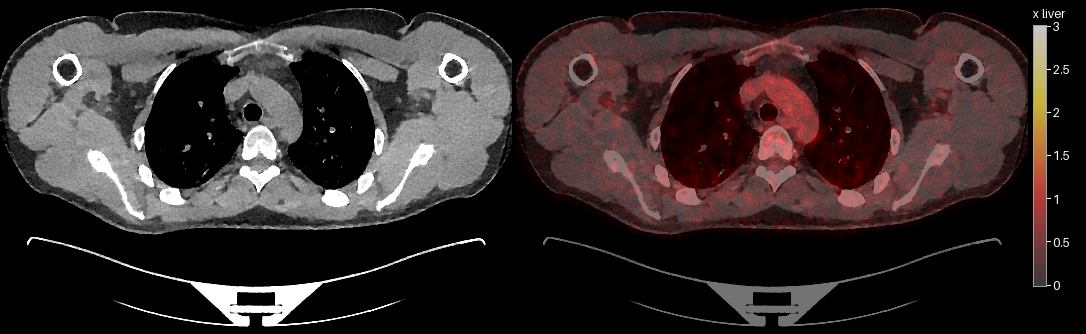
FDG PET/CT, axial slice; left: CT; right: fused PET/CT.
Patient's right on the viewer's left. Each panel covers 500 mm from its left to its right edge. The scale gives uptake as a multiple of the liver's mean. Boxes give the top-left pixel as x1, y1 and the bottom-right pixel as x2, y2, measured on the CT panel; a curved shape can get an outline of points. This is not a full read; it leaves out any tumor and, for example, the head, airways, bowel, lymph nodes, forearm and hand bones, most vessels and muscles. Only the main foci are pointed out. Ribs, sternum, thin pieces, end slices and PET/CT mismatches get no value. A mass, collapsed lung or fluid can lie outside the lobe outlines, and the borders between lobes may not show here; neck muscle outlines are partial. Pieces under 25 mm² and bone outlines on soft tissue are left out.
Chest.
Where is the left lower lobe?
Outline 290,152 312,160 343,177 349,184 341,188 321,187 292,161.
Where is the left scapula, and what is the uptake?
Outline 421,145 432,146 433,153 429,161 410,172 397,198 378,208 379,203 399,187; mean uptake 0.5 times the liver's.
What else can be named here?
Left upper lobe: x1=288 y1=54 x2=375 y2=182; mean uptake 0.2 times the liver's
Sternum: outline 258,40 284,47 289,56 261,47 247,47 234,58 228,58 229,52
Left ribs: x1=341 y1=58 x2=367 y2=88 and x1=375 y1=127 x2=384 y2=153 and x1=358 y1=172 x2=373 y2=193 and x1=319 y1=191 x2=348 y2=205
Left deep back muscles: x1=263 y1=180 x2=300 y2=208; mean uptake 0.3 times the liver's
Right scapula: outline 90,151 100,152 105,157 126,199 135,211 143,215 142,219 127,210 115,182 108,176 100,175 90,165 87,158; mean uptake 0.3 times the liver's
Right humerus: x1=52 y1=53 x2=82 y2=85; mean uptake 0.2 times the liver's
Right ribs: x1=155 y1=63 x2=176 y2=90 and x1=135 y1=126 x2=143 y2=148 and x1=138 y1=164 x2=151 y2=185 and x1=158 y1=189 x2=180 y2=203
Vertebrae (parts of two levels): x1=241 y1=126 x2=277 y2=159 and x1=242 y1=166 x2=249 y2=170 and outline 275,168 280,171 278,175 265,182 258,193 256,186 239,173 239,169 244,169 263,174 265,171 274,171; mean uptake 0.7 times the liver's
Left humerus: x1=439 y1=53 x2=467 y2=82; mean uptake 0.1 times the liver's
Right deep back muscles: x1=218 y1=180 x2=253 y2=208; mean uptake 0.4 times the liver's
Right upper lobe: x1=144 y1=56 x2=241 y2=188; mean uptake 0.2 times the liver's
Aorta: x1=250 y1=76 x2=303 y2=142; mean uptake 0.8 times the liver's